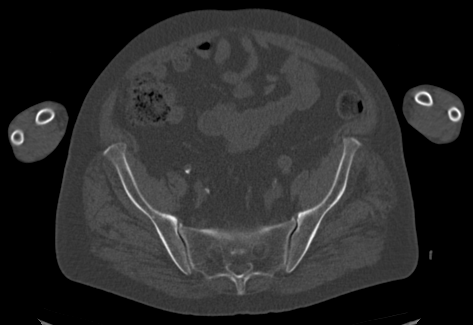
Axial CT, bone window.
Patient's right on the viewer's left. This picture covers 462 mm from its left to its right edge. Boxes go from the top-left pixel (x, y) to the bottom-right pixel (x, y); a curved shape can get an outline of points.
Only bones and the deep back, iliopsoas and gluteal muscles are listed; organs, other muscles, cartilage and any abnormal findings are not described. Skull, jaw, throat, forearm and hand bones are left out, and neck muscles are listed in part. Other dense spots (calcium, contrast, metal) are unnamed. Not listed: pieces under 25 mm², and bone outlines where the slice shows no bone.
The slice passes through the pelvis.
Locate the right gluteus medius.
Outline (90, 169) (96, 169) (103, 178) (115, 207) (130, 222) (146, 229) (160, 242) (158, 250) (137, 247) (91, 227) (84, 205) (85, 175).
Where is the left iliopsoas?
At (291, 142) to (343, 207).
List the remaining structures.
Right gluteus minimus: outline (104, 163) (112, 166) (119, 185) (146, 217) (146, 224) (137, 221) (119, 204) (102, 168)
Left gluteus medius: outline (373, 160) (386, 169) (392, 185) (392, 204) (380, 219) (362, 222) (338, 238) (319, 242) (319, 235) (328, 223) (364, 190)
Left deep back muscles: (250, 279) to (270, 291)
Left gluteus minimus: outline (358, 151) (363, 151) (367, 157) (360, 188) (333, 213) (331, 209) (344, 194) (351, 160) (354, 152)
Right gluteus maximus: outline (97, 240) (138, 252) (175, 269) (198, 288) (198, 294) (181, 296) (131, 278) (94, 253) (91, 243)
Right ilium: outline (114, 143) (126, 145) (124, 154) (139, 191) (157, 209) (176, 218) (178, 236) (190, 269) (187, 273) (174, 264) (150, 218) (128, 197) (116, 168) (104, 154) (105, 149)
Sacrum: (179, 220) to (293, 293)
Right deep back muscles: (207, 279) to (232, 291)
Left ilium: outline (348, 137) (355, 138) (360, 145) (350, 160) (343, 194) (321, 218) (303, 258) (287, 271) (288, 246) (296, 230) (294, 220) (299, 212) (317, 205) (327, 193) (344, 156) (344, 138)
Right iliopsoas: (130, 158) to (184, 210)
Left gluteus maximus: (285, 232) to (381, 290)